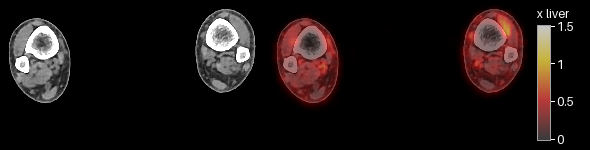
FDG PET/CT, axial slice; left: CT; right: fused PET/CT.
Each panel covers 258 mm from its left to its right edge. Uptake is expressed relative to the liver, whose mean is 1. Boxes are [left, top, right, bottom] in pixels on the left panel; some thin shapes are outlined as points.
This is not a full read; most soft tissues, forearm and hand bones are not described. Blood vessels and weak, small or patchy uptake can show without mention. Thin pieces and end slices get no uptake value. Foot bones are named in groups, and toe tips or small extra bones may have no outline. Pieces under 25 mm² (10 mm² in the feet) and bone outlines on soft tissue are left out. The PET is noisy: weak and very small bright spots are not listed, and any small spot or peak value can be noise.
Lower legs.
Left fibula at [236, 46, 249, 62]. Right fibula: [15, 55, 30, 72]. Left tibia [206, 18, 238, 51]: about 0.1 x liver. The right tibia is at [24, 26, 59, 59], about 0.1 x liver.